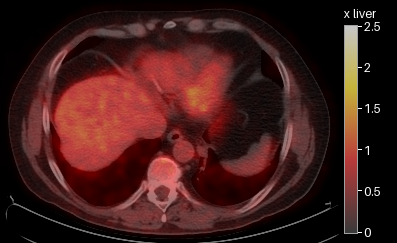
FDG PET/CT, axial slice; PET fused with CT.
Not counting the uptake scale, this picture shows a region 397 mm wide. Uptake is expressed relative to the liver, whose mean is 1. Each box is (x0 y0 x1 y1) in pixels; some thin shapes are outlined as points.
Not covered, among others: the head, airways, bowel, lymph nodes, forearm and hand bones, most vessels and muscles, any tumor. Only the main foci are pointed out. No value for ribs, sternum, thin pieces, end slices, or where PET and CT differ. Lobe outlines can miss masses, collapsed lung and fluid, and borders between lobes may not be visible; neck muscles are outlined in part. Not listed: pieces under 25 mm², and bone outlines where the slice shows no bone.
Lower chest and upper abdomen.
Anatomy and uptake:
Liver: (55 75 153 168) and (150 60 162 73); mean uptake on this slice 0.9 times the whole liver's mean
Left lower lobe: (192 148 277 205) and (199 157 203 167) and (204 133 208 140); mean uptake 0.3 times the liver's
Right lower lobe: outline 51,128 57,135 57,147 63,159 74,169 86,173 105,169 116,162 128,148 146,139 159,139 159,146 146,162 134,191 111,204 96,205 74,191 65,179 56,159; mean uptake 0.4 times the liver's
Right middle lobe: outline 94,37 98,38 98,41 91,43 76,54 65,59 65,57 78,44 85,39
Left upper lobe: (261 52 282 83)
Spleen: (227 133 269 173)
Myocardium: (181 56 232 118)
Right ventricle: (155 47 211 95)
Aorta: (173 141 194 161); mean uptake 0.7 times the liver's
Inferior vena cava: (136 112 166 138); mean uptake 0.7 times the liver's
Left deep back muscles: (168 204 214 224); mean uptake 0.4 times the liver's
Right deep back muscles: (122 202 159 224); mean uptake 0.4 times the liver's
Sternum: (167 23 172 26)
Vertebrae (parts of three levels): (148 158 179 197) and (149 198 175 211) and (162 215 165 221)
Right ribs: (49 53 64 74) and (44 109 48 133) and (49 161 66 188) and (120 182 146 208)
Left ribs: (276 60 288 91) and (281 125 291 159) and (178 182 198 203) and outline 271,185 268,192 256,204 245,211 237,211 247,205 262,190